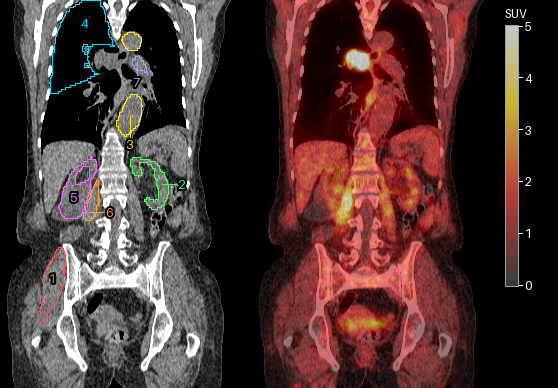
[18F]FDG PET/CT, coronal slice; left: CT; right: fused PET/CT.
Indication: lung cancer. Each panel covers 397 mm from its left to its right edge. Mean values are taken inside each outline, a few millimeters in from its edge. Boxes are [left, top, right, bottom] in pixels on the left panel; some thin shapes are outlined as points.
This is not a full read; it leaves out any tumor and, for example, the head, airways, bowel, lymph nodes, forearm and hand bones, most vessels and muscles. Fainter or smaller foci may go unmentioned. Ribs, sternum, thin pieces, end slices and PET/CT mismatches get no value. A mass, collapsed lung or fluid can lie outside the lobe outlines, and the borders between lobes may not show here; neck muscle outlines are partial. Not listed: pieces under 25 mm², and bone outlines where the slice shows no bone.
The plane lies in the middle of the trunk.
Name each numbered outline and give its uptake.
1: right gluteus medius, SUVmean 1.1
2: left kidney, SUVmean 2.1, similar to the liver
3: aorta, SUVmean 1.4, below the liver
4: right upper lobe, SUVmean 0.3, well below the liver
5: right kidney, SUVmean 1.6, below the liver
6: right psoas, overlapped by the focus
7: pulmonary artery, SUVmean 1.4, below the liver
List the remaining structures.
Liver: [42, 141, 94, 211]; SUVmean 1.9
Left lower lobe: [133, 90, 185, 136]; SUVmean 0.5, well below the liver
Right lower lobe: [40, 73, 111, 147]; SUVmean 0.6, well below the liver
Right middle lobe: [49, 94, 54, 98]
Left upper lobe: [123, 2, 180, 100]; SUVmean 0.3, well below the liver
Pancreas: [156, 157, 164, 162]
Spleen: [137, 126, 187, 175]; SUVmean 1.7, similar to the liver
Left gluteus maximus: [193, 296, 204, 327] and [179, 369, 189, 387]
Right gluteus maximus: [22, 285, 39, 336] and [40, 369, 46, 387]; SUVmean 0.9
Left gluteus medius: [163, 249, 197, 329]; SUVmean 1.1
Left gluteus minimus: [170, 309, 173, 316]
Left psoas: [127, 174, 142, 237]; SUVmean 2.5
Left ilium, acetabulum and ischium: [141, 240, 171, 370]; SUVmean 1.3
Right ilium, acetabulum and ischium: outline 63,244 72,246 72,250 79,262 76,279 78,299 70,306 70,312 72,313 77,350 82,361 86,364 86,370 81,370 78,364 66,353 64,343 56,329 58,319 64,310 66,286 66,255; SUVmean 1.5
Sacrum: [78, 262, 147, 297]; SUVmean 1.9
Left femur: [186, 332, 198, 357]; SUVmean 0.6
Right femur: [31, 336, 39, 348]
Left scapula: outline 181,2 193,2 195,7 195,35 201,41 200,70 198,80 193,87 193,21 190,13 182,6; SUVmean 1.3
Right scapula: outline 43,0 56,1 46,6 43,13 35,65 34,26 35,21 40,18; SUVmean 1.5
Vertebrae (parts of 11 levels): [108, 0, 115, 1] and [121, 0, 128, 3] and [108, 2, 126, 20] and [109, 21, 123, 35] and [113, 36, 118, 38] and [102, 133, 122, 149] and [99, 152, 126, 170] and [99, 174, 126, 192] and [102, 195, 111, 207] and [115, 195, 125, 207] and [95, 214, 110, 235] and [119, 217, 129, 228] and [90, 232, 109, 248] and [118, 232, 131, 246] and [87, 249, 105, 263] and [119, 249, 136, 265] and [106, 266, 117, 269]; SUVmean 2.2
Right ribs: [65, 0, 72, 6] and [103, 2, 107, 8] and [57, 13, 62, 20] and [52, 28, 56, 35] and [49, 47, 53, 55] and [48, 66, 51, 76] and [46, 88, 49, 100] and [40, 112, 43, 121] and [38, 137, 39, 147] and [38, 171, 40, 179]
Left ribs: [128, 4, 133, 10] and [160, 4, 168, 10] and [174, 22, 178, 31] and [179, 41, 181, 48] and [180, 56, 183, 65] and [181, 75, 184, 87] and [182, 97, 185, 108] and [186, 120, 188, 126] and [188, 146, 190, 156] and [186, 180, 189, 186]
There is a focus of increased uptake in the right lung field (peak above SUV 5, the top of the scale), at [92, 49, 117, 70]. There is a focus of increased uptake over the right psoas (peak above SUV 5, the top of the scale), at [89, 193, 98, 213].